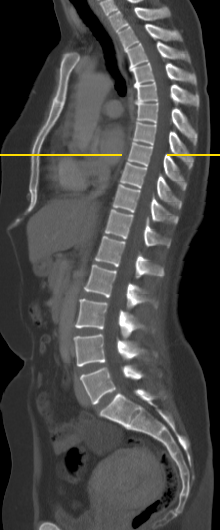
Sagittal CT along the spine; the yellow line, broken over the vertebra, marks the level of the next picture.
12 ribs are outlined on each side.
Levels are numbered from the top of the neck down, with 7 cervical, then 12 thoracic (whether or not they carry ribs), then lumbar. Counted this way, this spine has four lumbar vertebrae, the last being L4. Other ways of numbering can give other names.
The line runs through the body of T8.
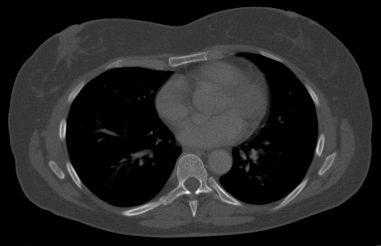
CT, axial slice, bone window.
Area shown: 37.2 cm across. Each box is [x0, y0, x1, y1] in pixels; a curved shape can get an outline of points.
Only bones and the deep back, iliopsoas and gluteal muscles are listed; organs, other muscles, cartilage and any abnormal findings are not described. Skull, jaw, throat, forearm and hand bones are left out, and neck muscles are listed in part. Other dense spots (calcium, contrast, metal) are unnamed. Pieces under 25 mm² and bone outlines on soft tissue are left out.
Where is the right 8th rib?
At [123, 194, 165, 215].
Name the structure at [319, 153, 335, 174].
Left scapula.
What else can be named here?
Right 6th rib: [60, 119, 65, 140]
Sternum: [168, 52, 207, 66]
T8 vertebra: [164, 154, 211, 204]
Right deep back muscles: [155, 201, 189, 221]
Left 7th rib: [272, 179, 306, 209]
Right 7th rib: [67, 162, 80, 187]
Left deep back muscles: [198, 199, 232, 220]
Left 6th rib: [317, 134, 323, 155]
Left 4th rib: [260, 51, 282, 61]
Left 5th rib: [306, 85, 319, 104]
Left 8th rib: [208, 178, 240, 204]
Part of T7: [189, 201, 197, 215]
Right 4th rib: [106, 61, 120, 67]
Right scapula: [49, 161, 64, 178]
Right 5th rib: [67, 82, 83, 101]